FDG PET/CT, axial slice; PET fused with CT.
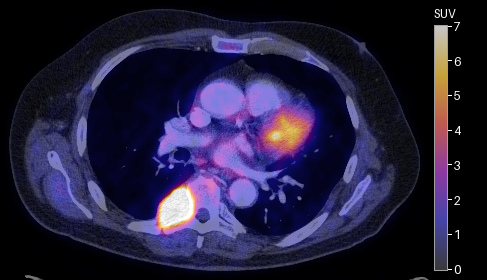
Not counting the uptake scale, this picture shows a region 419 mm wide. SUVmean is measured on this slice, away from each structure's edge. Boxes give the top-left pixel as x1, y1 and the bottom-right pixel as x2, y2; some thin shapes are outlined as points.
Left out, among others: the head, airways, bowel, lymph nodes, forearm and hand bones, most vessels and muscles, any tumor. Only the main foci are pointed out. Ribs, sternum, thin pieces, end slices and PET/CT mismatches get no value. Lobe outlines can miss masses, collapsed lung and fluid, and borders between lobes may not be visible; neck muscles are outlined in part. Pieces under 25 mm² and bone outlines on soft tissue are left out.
Thoracic level.
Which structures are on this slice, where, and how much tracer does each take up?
| Structure | Location | Uptake |
|---|---|---|
| left lower lobe | x1=236 y1=165 x2=344 y2=235 | SUVmean 0.5 |
| right lower lobe | x1=87 y1=116 x2=192 y2=218 | SUVmean 0.5 |
| right middle lobe | x1=117 y1=84 x2=190 y2=138 | - |
| left upper lobe | outline 253,55 286,56 306,62 326,71 337,82 353,130 353,144 346,166 325,164 290,175 274,169 279,162 300,153 310,140 318,127 318,110 303,87 272,70 251,66 247,58 | SUVmean 0.5 |
| right upper lobe | x1=88 y1=50 x2=240 y2=120 | SUVmean 0.4 |
| myocardium | x1=261 y1=104 x2=318 y2=155 | SUVmean 4.2 |
| left atrium | x1=213 y1=135 x2=252 y2=164 | SUVmean 2.2 |
| right ventricle | x1=248 y1=78 x2=292 y2=110 | SUVmean 1.5 |
| aorta | x1=202 y1=82 x2=244 y2=114 and x1=230 y1=179 x2=256 y2=206 | SUVmean 1.6 |
| pulmonary artery | x1=171 y1=133 x2=206 y2=146 | - |
| left deep back muscles | x1=205 y1=233 x2=250 y2=254 | SUVmean 0.7 |
| right deep back muscles | x1=153 y1=230 x2=195 y2=251 | SUVmean 1.3 |
| left scapula | outline 367,176 370,180 361,196 346,212 340,214 357,185 | - |
| right scapula | outline 51,151 55,152 59,158 69,179 73,197 88,210 90,217 71,198 64,175 50,164 48,153 | - |
| sternum | x1=213 y1=36 x2=250 y2=52 | - |
| vertebrae (parts of two levels) | outline 201,176 212,179 218,188 218,217 235,228 233,237 218,229 199,232 192,227 181,227 169,234 164,231 165,225 190,214 188,185 and x1=197 y1=236 x2=203 y2=246 | - |
| right ribs | outline 139,45 141,46 138,49 133,50 114,64 93,87 94,79 111,59 122,51 and x1=77 y1=116 x2=86 y2=154 and x1=88 y1=181 x2=104 y2=209 and x1=128 y1=221 x2=161 y2=234 | - |
| left ribs | x1=304 y1=51 x2=327 y2=69 and x1=347 y1=96 x2=357 y2=126 and x1=344 y1=155 x2=357 y2=180 and x1=220 y1=204 x2=246 y2=233 and outline 324,213 327,213 324,220 306,237 292,244 284,246 279,244 | - |
Focal uptake in the chest, right of the midline, next to the right lower lobe and the spine, at x1=156 y1=184 x2=194 y2=231: peak above SUV 7, the top of the scale.